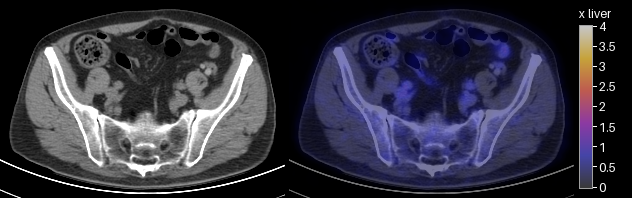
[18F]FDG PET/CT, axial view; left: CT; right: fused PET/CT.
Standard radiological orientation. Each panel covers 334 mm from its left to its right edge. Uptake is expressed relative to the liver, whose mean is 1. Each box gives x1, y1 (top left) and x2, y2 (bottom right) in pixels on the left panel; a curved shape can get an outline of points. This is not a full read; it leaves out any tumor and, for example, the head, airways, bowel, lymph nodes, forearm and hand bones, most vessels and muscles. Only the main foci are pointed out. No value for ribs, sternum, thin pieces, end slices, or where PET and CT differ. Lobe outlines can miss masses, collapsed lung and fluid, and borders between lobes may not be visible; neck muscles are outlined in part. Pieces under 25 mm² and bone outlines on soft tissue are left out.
The slice passes through the pelvis.
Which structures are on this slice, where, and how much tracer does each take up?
Structures:
Left iliac artery: x1=176 y1=83 x2=184 y2=89
Right iliac artery: x1=114 y1=81 x2=122 y2=88
Left iliac vein: x1=173 y1=94 x2=187 y2=105
Right iliac vein: x1=106 y1=88 x2=117 y2=99
Left deep back muscles: x1=160 y1=168 x2=174 y2=175
Right deep back muscles: x1=112 y1=164 x2=134 y2=174
Left gluteus maximus: outline 242,138 247,140 243,152 208,168 193,171 211,152; mean uptake 0.3 times the liver's
Right gluteus maximus: outline 39,130 52,132 72,145 102,172 86,169 47,150 37,138 36,133; mean uptake 0.3 times the liver's
Left gluteus medius: outline 256,74 261,76 265,92 260,123 252,130 239,132 209,147 208,141 212,134 247,99; mean uptake 0.3 times the liver's
Right gluteus medius: outline 34,68 40,72 42,86 50,102 76,125 81,135 80,142 71,141 51,127 37,124 30,116 27,88; mean uptake 0.3 times the liver's
Left gluteus minimus: outline 250,66 254,68 254,75 248,90 242,102 230,114 226,115 238,98 245,74
Right gluteus minimus: outline 43,59 47,63 52,83 66,111 52,100 43,82 41,77
Left iliopsoas: x1=185 y1=58 x2=239 y2=109; mean uptake 0.3 times the liver's
Right iliopsoas: x1=61 y1=60 x2=109 y2=103; mean uptake 0.4 times the liver's
Left ilium: outline 243,54 249,55 251,62 246,69 239,94 210,132 200,158 189,166 185,160 195,113 198,110 212,110 224,101 238,74; mean uptake 0.5 times the liver's
Right ilium: outline 48,47 52,48 71,95 97,113 98,130 104,144 101,165 89,157 79,124 56,91 52,69 44,52; mean uptake 0.6 times the liver's
Sacrum: x1=98 y1=111 x2=193 y2=175; mean uptake 0.5 times the liver's